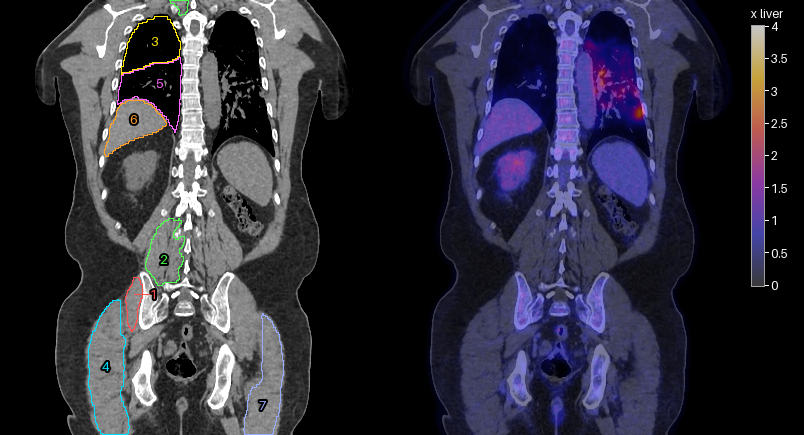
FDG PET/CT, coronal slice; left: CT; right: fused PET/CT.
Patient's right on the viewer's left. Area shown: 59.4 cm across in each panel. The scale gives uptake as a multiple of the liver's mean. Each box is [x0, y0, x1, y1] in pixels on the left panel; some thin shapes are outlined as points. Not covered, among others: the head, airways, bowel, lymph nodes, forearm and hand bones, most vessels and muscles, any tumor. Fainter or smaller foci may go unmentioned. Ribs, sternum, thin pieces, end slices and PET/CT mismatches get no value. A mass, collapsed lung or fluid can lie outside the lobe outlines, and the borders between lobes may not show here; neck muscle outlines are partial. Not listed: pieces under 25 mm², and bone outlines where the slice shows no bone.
The plane lies in the back part of the trunk.
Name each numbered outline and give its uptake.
1: right gluteus medius, mean uptake 0.3 times the liver's
2: right deep back muscles, mean uptake 0.2 times the liver's
3: right upper lobe, mean uptake 0.3 times the liver's
4: right gluteus maximus, mean uptake 0.3 times the liver's
5: right lower lobe, mean uptake 0.4 times the liver's
6: liver, here 1.1 times the whole liver's mean
7: left gluteus maximus, mean uptake 0.3 times the liver's
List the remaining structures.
Right kidney: [123, 151, 157, 191]; mean uptake 1.3 times the liver's
Left lower lobe: outline 244,67 258,76 260,81 261,87 257,96 262,100 265,110 254,116 259,122 268,123 273,156 261,144 243,135 233,135 231,138 227,138 212,153 216,136 220,131 222,113 225,116 225,126 229,121 229,117 231,120 237,119 234,113 240,119 241,117 242,120 250,119 245,116 243,103 250,103 250,92 254,90 254,86 248,85 249,80 245,82 237,80 241,77 237,70; mean uptake 0.3 times the liver's outside the foci
Left upper lobe: [208, 12, 260, 78]; mean uptake 0.5 times the liver's away from the focus
Spleen: [216, 142, 272, 207]; mean uptake 0.8 times the liver's
Aorta: [201, 54, 220, 131]; mean uptake 0.9 times the liver's
Left deep back muscles: [191, 215, 225, 282] and [197, 0, 214, 12]; mean uptake 0.2 times the liver's
Left gluteus medius: [230, 280, 261, 351]; mean uptake 0.2 times the liver's
Left hip bone: [208, 344, 233, 409]; mean uptake 0.7 times the liver's
Left ilium: [212, 272, 233, 331]; mean uptake 0.8 times the liver's
Right ilium: [139, 272, 156, 329]; mean uptake 0.9 times the liver's
Right hip bone: [132, 350, 155, 405]; mean uptake 0.6 times the liver's
Sacrum: [155, 293, 167, 321] and [201, 294, 214, 323] and [174, 302, 194, 315] and [190, 290, 197, 298] and [172, 291, 179, 296]; mean uptake 0.8 times the liver's
Left scapula: outline 238,0 254,0 261,1 262,3 269,3 275,0 271,6 271,11 274,15 275,27 277,30 284,29 285,31 283,36 276,39 274,34 274,18 266,6 254,2 253,0
Right scapula: outline 106,4 115,12 129,7 140,6 141,4 144,4 144,6 143,8 128,9 116,16 108,28 105,49 101,58 97,52 97,45 104,43 106,31 113,20 112,15 105,8
Vertebrae (parts of 17 levels): [191, 0, 196, 8] and [209, 4, 216, 11] and [172, 6, 177, 12] and [183, 10, 206, 21] and [183, 21, 193, 37] and [196, 21, 206, 37] and [183, 38, 202, 52] and [183, 53, 201, 66] and [183, 67, 197, 80] and [182, 82, 198, 94] and [182, 97, 201, 110] and [182, 111, 203, 126] and [180, 129, 204, 144] and [179, 145, 202, 160] and [179, 166, 182, 176] and [195, 166, 200, 178] and [173, 182, 205, 213] and [197, 202, 202, 216] and [175, 205, 179, 216] and [162, 209, 167, 214] and [209, 209, 214, 216] and [184, 214, 191, 229] and [197, 231, 201, 235] and [185, 239, 190, 252] and [184, 261, 188, 273] and [166, 277, 193, 290] and [197, 287, 202, 290]; mean uptake 1.0 times the liver's
Right ribs: [133, 15, 143, 21] and [174, 22, 179, 27] and [125, 26, 131, 34] and [182, 37, 184, 41] and [119, 42, 126, 52] and [115, 60, 120, 69] and [112, 78, 117, 90] and [110, 101, 115, 113] and [103, 129, 107, 140] and [99, 157, 103, 166] and [172, 167, 177, 176] and [102, 190, 105, 198] and [116, 223, 120, 227]
Left ribs: [240, 7, 250, 14] and [251, 19, 259, 27] and [207, 21, 214, 27] and [256, 38, 261, 46] and [260, 57, 264, 68] and [262, 78, 267, 90] and [267, 103, 272, 115] and [273, 129, 276, 141] and [204, 149, 206, 153] and [275, 160, 279, 170] and [202, 168, 206, 175] and [275, 193, 279, 204]
There is a focus of increased uptake at the edge of the left lower lobe (peak uptake 2.8 times the liver's mean), at [257, 101, 267, 119]. There is a focus of increased uptake in the chest, left of the midline, next to the aorta (peak uptake 2.3 times the liver's mean), at [219, 62, 238, 84]. Focal uptake at the edge of the left lower lobe, at [241, 76, 262, 100]: peak uptake 1.8 times the liver's mean. A focus of increased uptake lies at the edge of the left upper lobe, at [211, 41, 219, 49]; peak uptake 1.7 times the liver's mean.